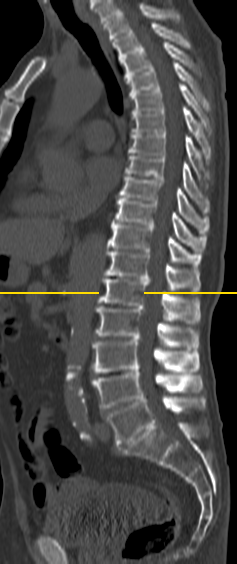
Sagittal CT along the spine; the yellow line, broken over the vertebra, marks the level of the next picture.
Level: L1.
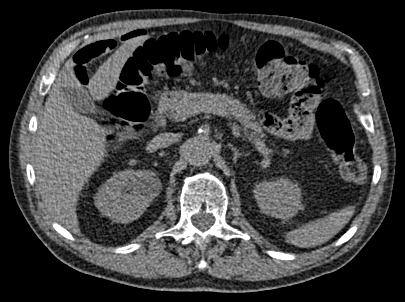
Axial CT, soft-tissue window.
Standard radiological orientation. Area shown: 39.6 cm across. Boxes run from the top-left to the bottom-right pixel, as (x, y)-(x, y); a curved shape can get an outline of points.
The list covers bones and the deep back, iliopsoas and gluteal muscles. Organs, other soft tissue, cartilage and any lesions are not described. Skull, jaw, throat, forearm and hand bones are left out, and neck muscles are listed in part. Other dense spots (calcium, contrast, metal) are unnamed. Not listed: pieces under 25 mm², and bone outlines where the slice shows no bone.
[{"structure": "L1", "location": "(156, 173)-(249, 238)"}, {"structure": "left rib 9", "location": "(359, 113)-(372, 131)"}, {"structure": "left rib 10", "location": "(373, 164)-(379, 181)"}, {"structure": "left rib 11", "location": "(337, 226)-(356, 243)"}, {"structure": "left rib 12", "location": "(268, 252)-(293, 258)"}, {"structure": "right rib 8", "location": "(40, 76)-(53, 94)"}, {"structure": "right rib 9", "location": "(30, 116)-(36, 129)"}, {"structure": "right rib 10", "location": "(26, 164)-(33, 183)"}, {"structure": "right rib 11", "location": "(53, 224)-(72, 238)"}, {"structure": "right rib 12", "location": "(114, 244)-(138, 252)"}, {"structure": "left paraspinal muscles", "location": "(210, 241)-(284, 277)"}, {"structure": "right paraspinal muscles", "location": "(108, 242)-(195, 275)"}, {"structure": "right psoas muscle", "location": "(165, 202)-(172, 217)"}]